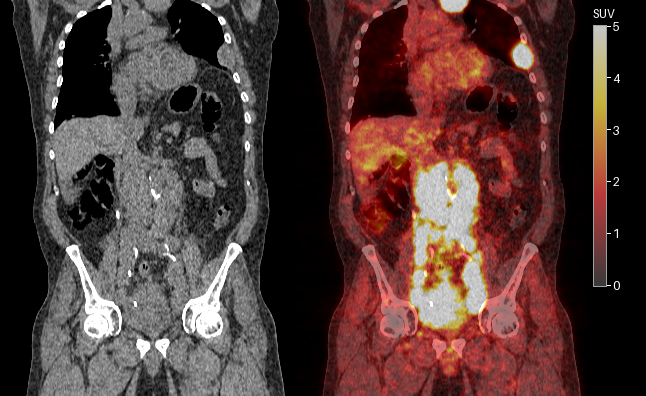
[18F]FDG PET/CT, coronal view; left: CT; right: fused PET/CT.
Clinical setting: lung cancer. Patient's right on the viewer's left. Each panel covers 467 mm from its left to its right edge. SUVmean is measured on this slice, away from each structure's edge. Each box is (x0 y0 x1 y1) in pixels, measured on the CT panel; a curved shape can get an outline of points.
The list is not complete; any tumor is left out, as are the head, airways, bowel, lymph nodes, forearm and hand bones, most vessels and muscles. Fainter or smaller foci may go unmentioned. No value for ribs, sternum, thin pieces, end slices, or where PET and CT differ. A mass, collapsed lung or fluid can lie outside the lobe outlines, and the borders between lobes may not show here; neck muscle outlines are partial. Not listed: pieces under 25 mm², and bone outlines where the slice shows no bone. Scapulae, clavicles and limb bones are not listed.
The plane lies in the middle of the trunk.
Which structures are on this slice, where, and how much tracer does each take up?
Liver (54 114 124 181) and (133 118 143 138): SUVmean 2.1. Right lower lobe (54 64 118 127): SUVmean 0.4. The right middle lobe is at (63 53 110 82), SUVmean 0.8. The left upper lobe is at (168 0 223 67), SUVmean 0.4. The right upper lobe is at (63 6 111 57), SUVmean 0.6. Pancreas (162 122 179 136): SUVmean 1.4. Stomach, (167 84 200 113), SUVmean 0.5. Myocardium outline 167,47 175,47 193,58 193,76 186,82 180,83 177,87 156,89 155,84 156,86 161,86 162,84 171,83 185,70 185,64 177,57 162,57 161,53: SUVmean 1.9. Left atrium (125 51 160 82): SUVmean 2.0. Right atrium (112 73 135 97): SUVmean 1.5. The left ventricle is at (153 58 184 85), SUVmean 2.3. Aorta, (123 11 150 37) and (148 167 161 204), SUVmean 1.7. Left iliac or femoral artery at (159 236 179 262). The right iliac or femoral artery is at (119 229 136 269). Left iliac or femoral vein at (139 227 167 250) and (175 267 186 290). Right iliac or femoral vein: (115 268 125 284) and (128 229 139 239). Inferior vena cava (115 94 139 187) and (138 195 147 209): SUVmean 1.7. The portal and splenic vein is at (166 137 171 142). Pulmonary artery (125 28 163 48): SUVmean 1.7. The left gluteus medius is at (233 255 254 311), SUVmean 1.2. Right gluteus medius (49 267 71 314): SUVmean 1.4. Left gluteus minimus (223 267 242 316): SUVmean 1.2. Right gluteus minimus (70 263 83 314): SUVmean 1.3. The left iliopsoas is at (180 236 226 296) and (216 325 231 352), SUVmean 1.0. The right iliopsoas is at (82 236 118 299) and (78 340 92 354), SUVmean 1.1. Left hip bone outline 231,242 238,244 241,250 235,255 226,270 220,294 218,295 218,309 200,314 194,321 194,329 186,331 182,324 184,306 191,298 201,297 205,294 214,281 217,272 221,269 and (156 338 168 357): SUVmean 1.1. The right hip bone is at outline 71,244 77,246 78,256 94,290 101,298 111,300 119,312 121,327 115,335 109,333 108,325 99,316 89,314 84,309 86,295 84,294 81,276 74,261 65,250 and (136 340 148 357), SUVmean 1.2. Right ribs: (98 0 110 8) and (77 11 85 18) and (65 24 71 33) and (59 41 64 50) and (57 58 62 67) and (57 77 62 85) and (53 98 56 108) and (49 122 53 132) and (49 150 53 159) and (54 186 57 194). Left ribs at (202 4 210 10) and (218 17 224 23) and (225 34 229 42) and (233 73 238 82) and (241 92 247 100) and (244 111 249 121) and (246 141 248 149).
Focal uptake in the lower neck or upper chest, left of the midline, next to the left upper lobe, at (143 0 171 12): peak above SUV 5, the top of the scale. There is a focus of increased uptake in the chest, left of the midline, next to the left upper lobe (peak above SUV 5, the top of the scale), at (214 41 237 68).
Further areas of uptake in the abdomen or pelvis: (117 163 181 266) and (114 251 190 327); highest among them: peak above SUV 5, the top of the scale.